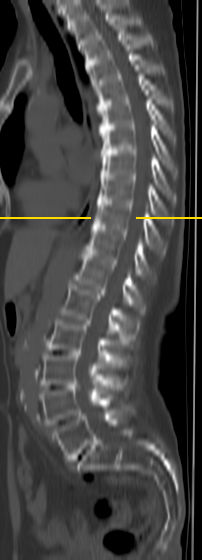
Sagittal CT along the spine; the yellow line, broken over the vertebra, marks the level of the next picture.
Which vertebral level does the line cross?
Level: T10.
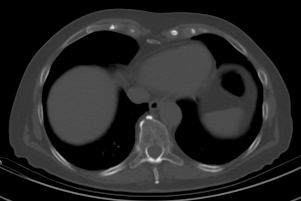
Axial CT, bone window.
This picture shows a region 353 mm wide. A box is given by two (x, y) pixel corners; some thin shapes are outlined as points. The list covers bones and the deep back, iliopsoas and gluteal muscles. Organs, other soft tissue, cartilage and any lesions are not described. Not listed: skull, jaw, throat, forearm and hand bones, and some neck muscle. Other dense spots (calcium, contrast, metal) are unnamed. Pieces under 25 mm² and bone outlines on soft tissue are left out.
Labeled structures:
Part of T9: (153, 167)-(158, 182)
T10 vertebra: (130, 119)-(182, 167)
Left 6th rib: (229, 38)-(246, 54)
Left 7th rib: (258, 70)-(266, 85)
Left 8th rib: (262, 102)-(267, 120)
Left 9th rib: (246, 136)-(260, 155)
Left 10th rib: (192, 162)-(222, 171)
Right 6th rib: (63, 27)-(89, 46)
Right 7th rib: (40, 66)-(49, 85)
Right 8th rib: (38, 104)-(42, 125)
Right 9th rib: (51, 147)-(73, 170)
Right 10th rib: (100, 161)-(130, 175) and (134, 146)-(138, 154)
Left deep back muscles: (160, 164)-(196, 180)
Right deep back muscles: (118, 166)-(151, 181)